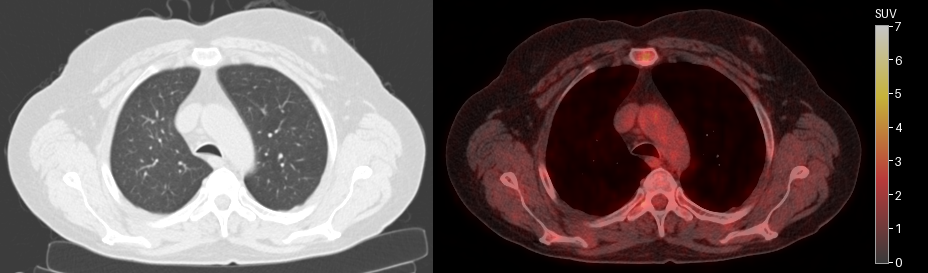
PET/CT with FDG, transverse slice (lung window); left: CT; right: fused PET/CT.
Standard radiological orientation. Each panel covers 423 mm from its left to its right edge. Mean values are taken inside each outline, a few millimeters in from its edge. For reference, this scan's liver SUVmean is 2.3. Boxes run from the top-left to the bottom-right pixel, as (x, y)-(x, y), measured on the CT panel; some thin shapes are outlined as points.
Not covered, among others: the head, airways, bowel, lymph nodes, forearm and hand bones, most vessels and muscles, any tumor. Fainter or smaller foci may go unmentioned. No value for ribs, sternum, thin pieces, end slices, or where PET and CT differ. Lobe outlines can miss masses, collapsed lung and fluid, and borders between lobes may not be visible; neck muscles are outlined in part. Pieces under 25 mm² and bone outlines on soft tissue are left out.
Thoracic level.
On this slice:
Left upper lobe: (217, 64)-(327, 210); SUVmean 0.4, well below the liver
Right upper lobe: (110, 66)-(213, 213); SUVmean 0.5, well below the liver
Aorta: (201, 104)-(251, 166); SUVmean 2.0, similar to the liver
Left deep back muscles: (229, 215)-(256, 234); SUVmean 1.2
Right deep back muscles: (186, 215)-(217, 236); SUVmean 1.1
Left scapula: outline (360, 166) (367, 166) (371, 170) (370, 175) (353, 183) (348, 199) (331, 218) (331, 226) (339, 236) (330, 239) (323, 233) (315, 233) (287, 241) (292, 233) (309, 230) (329, 218) (348, 195) (354, 171); SUVmean 1.6
Right scapula: outline (69, 172) (78, 176) (88, 205) (112, 230) (129, 237) (143, 237) (148, 244) (104, 241) (107, 230) (103, 223) (86, 206) (82, 193) (64, 181) (64, 176); SUVmean 1.8
Sternum: (192, 48)-(220, 65)
Vertebrae (parts of two levels): (206, 169)-(239, 193) and (227, 192)-(254, 220) and (191, 194)-(217, 219) and (214, 209)-(233, 236)
Right ribs: (121, 75)-(143, 102) and (103, 166)-(117, 200) and outline (202, 189) (205, 190) (205, 198) (185, 219) (175, 220) (166, 225) (154, 225) (190, 205) (200, 195)
Left ribs: outline (315, 98) (323, 104) (333, 123) (336, 138) (333, 162) (328, 134) and outline (242, 188) (251, 200) (270, 211) (291, 215) (313, 208) (310, 213) (293, 222) (266, 219) (242, 203)